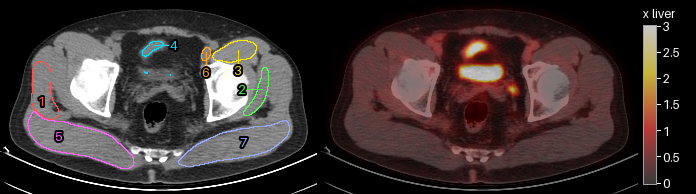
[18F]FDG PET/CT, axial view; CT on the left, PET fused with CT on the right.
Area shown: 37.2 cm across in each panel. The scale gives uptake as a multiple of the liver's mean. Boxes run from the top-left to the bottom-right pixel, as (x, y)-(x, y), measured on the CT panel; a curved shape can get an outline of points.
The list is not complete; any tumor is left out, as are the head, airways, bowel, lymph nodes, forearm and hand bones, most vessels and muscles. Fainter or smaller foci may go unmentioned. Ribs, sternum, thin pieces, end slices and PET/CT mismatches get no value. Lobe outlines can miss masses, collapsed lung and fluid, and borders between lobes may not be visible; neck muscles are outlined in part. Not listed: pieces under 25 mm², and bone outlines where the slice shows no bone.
The slice passes through the pelvis.
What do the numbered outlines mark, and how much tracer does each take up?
1: right gluteus medius, mean uptake 0.3 times the liver's
2: left gluteus minimus, mean uptake 0.3 times the liver's
3: left iliopsoas, mean uptake 0.3 times the liver's
4: urinary bladder
5: right gluteus maximus, mean uptake 0.2 times the liver's
6: left external iliac or femoral vein
7: left gluteus maximus, mean uptake 0.2 times the liver's
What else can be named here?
Left external iliac or femoral artery: (210, 41)-(218, 49)
Right external iliac or femoral artery: (105, 39)-(112, 46)
Right external iliac or femoral vein: (112, 43)-(120, 56)
Left gluteus medius: (252, 75)-(287, 125); mean uptake 0.3 times the liver's
Right gluteus minimus: (55, 71)-(83, 110); mean uptake 0.4 times the liver's
Right iliopsoas: (65, 34)-(110, 58); mean uptake 0.3 times the liver's
Left ilium and acetabulum: (202, 62)-(246, 121); mean uptake 0.3 times the liver's
Right ilium and acetabulum: (71, 59)-(118, 116); mean uptake 0.3 times the liver's
Sacrum: (131, 146)-(181, 161)
Left femur: (216, 71)-(248, 101); mean uptake 0.1 times the liver's
Right femur: (78, 70)-(98, 88)
Further areas of uptake in the abdomen or pelvis: (139, 65)-(181, 81); peak above 3 times the liver's mean, the top of the scale.